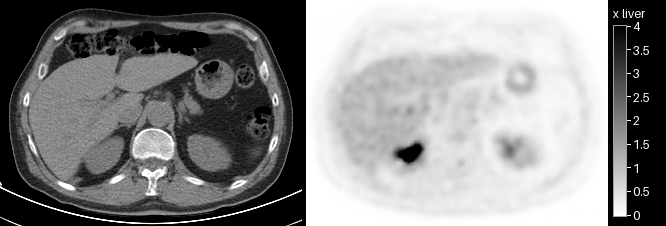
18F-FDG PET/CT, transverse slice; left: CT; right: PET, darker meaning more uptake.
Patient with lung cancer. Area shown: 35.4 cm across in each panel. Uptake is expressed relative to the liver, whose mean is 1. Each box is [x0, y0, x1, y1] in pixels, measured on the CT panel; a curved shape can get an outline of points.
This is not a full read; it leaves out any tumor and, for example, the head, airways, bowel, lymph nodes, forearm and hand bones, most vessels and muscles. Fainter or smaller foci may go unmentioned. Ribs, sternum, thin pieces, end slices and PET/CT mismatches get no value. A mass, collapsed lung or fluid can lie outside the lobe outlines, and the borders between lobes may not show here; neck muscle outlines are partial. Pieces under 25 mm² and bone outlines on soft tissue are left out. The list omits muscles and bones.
Abdomen.
The left adrenal gland is at [178, 110, 187, 123]. The right adrenal gland is at [117, 124, 131, 129]. Left kidney [187, 134, 230, 170]: mean uptake 1.3 times the liver's. The right kidney is at [86, 138, 122, 173], above 4 times the liver's mean, the top of the scale. Liver, [28, 52, 196, 179], here 1.1 times the whole liver's mean. Pancreas: [183, 93, 202, 114]. Stomach [195, 60, 232, 97]: mean uptake 0.9 times the liver's. Aorta [146, 101, 172, 126]: mean uptake 0.7 times the liver's. The inferior vena cava is at [118, 104, 141, 123], mean uptake 0.7 times the liver's. Portal and splenic vein at [100, 93, 113, 104].
Increased uptake in or close to the left kidney lies at [200, 145, 206, 155]; peak uptake 2.4 times the liver's mean. Increased uptake in or close to the right kidney lies at [87, 141, 117, 164]; peak above 4 times the liver's mean, the top of the scale.